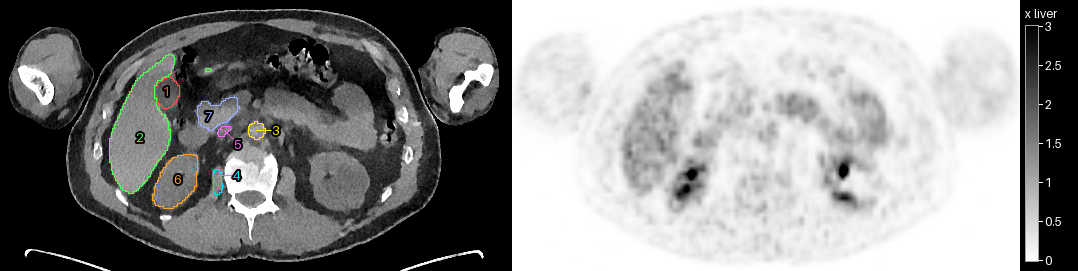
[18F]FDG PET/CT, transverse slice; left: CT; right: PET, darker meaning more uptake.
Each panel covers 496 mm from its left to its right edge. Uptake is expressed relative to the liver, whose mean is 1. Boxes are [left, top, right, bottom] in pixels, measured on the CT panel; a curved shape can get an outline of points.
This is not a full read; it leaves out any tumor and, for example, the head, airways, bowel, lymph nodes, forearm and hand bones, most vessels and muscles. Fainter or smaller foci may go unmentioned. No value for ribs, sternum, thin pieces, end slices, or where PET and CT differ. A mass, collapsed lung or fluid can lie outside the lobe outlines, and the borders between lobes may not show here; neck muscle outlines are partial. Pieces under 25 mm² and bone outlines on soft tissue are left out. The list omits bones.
The slice passes through the abdomen.
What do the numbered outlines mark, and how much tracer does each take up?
1: gallbladder, mean uptake 1.1 times the liver's
2: liver, here 1.0 times the whole liver's mean
3: aorta, mean uptake 0.8 times the liver's
4: right psoas
5: inferior vena cava
6: right kidney, mean uptake 1.7 times the liver's
7: pancreas, mean uptake 0.7 times the liver's
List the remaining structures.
Left kidney: [309, 152, 368, 209]; mean uptake 0.9 times the liver's
Left deep back muscles: [256, 213, 332, 249]; mean uptake 0.2 times the liver's
Right deep back muscles: [170, 215, 246, 248]; mean uptake 0.3 times the liver's
Left psoas: [279, 169, 292, 198]; mean uptake 0.2 times the liver's
On PET there is increased uptake at [326, 160, 336, 178] and [326, 194, 339, 200], in or next to the left kidney (highest among them: peak over 3 x liver, where the scale ends). On PET there is increased uptake at [164, 183, 179, 198] and [172, 168, 191, 181], in or next to the right kidney (brightest of these: peak over 3 x liver, where the scale ends).